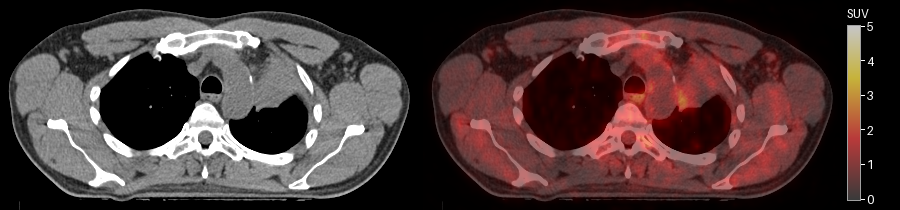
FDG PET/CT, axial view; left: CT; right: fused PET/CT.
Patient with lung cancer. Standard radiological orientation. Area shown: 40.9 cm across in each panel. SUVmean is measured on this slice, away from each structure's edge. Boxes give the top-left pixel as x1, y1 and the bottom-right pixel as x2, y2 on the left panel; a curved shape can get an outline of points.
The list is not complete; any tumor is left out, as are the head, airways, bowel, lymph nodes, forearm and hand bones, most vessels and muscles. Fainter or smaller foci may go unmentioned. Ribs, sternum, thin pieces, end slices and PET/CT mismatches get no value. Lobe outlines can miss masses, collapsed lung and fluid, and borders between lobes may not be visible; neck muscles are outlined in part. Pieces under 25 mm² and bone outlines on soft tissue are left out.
Chest.
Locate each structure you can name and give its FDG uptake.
Left upper lobe x1=229 y1=97 x2=305 y2=153: SUVmean 0.6. Right upper lobe x1=100 y1=54 x2=198 y2=149: SUVmean 0.4. The aorta is at x1=223 y1=62 x2=253 y2=118, SUVmean 1.1. The left deep back muscles are at x1=209 y1=156 x2=244 y2=179, SUVmean 1.0. The right deep back muscles are at x1=163 y1=154 x2=199 y2=178, SUVmean 1.0. Left scapula: outline 354,124 362,125 363,131 348,136 334,154 311,171 307,177 308,187 289,186 334,151 347,127. The right scapula is at outline 50,119 64,120 73,142 99,167 115,174 124,183 106,180 91,185 89,182 95,175 93,166 62,129 48,126, SUVmean 1.0. Sternum: x1=183 y1=30 x2=237 y2=52. Vertebrae (parts of two levels) x1=190 y1=104 x2=222 y2=123 and x1=167 y1=129 x2=202 y2=158 and outline 209,129 220,130 220,138 239,153 239,160 233,160 225,152 217,149 209,154 203,154 213,141 and x1=201 y1=165 x2=206 y2=177: SUVmean 1.5. Right ribs: x1=156 y1=34 x2=173 y2=53 and x1=109 y1=57 x2=128 y2=75 and x1=91 y1=88 x2=99 y2=101 and x1=91 y1=108 x2=99 y2=124 and outline 186,123 189,127 188,133 181,141 166,153 149,154 150,150 173,139 and x1=105 y1=134 x2=131 y2=156. The left ribs are at x1=246 y1=34 x2=259 y2=47 and x1=299 y1=66 x2=312 y2=92 and x1=314 y1=105 x2=321 y2=121 and outline 225,125 232,137 243,146 272,156 290,154 291,158 282,164 247,158 224,138 222,131 and x1=306 y1=130 x2=316 y2=147.